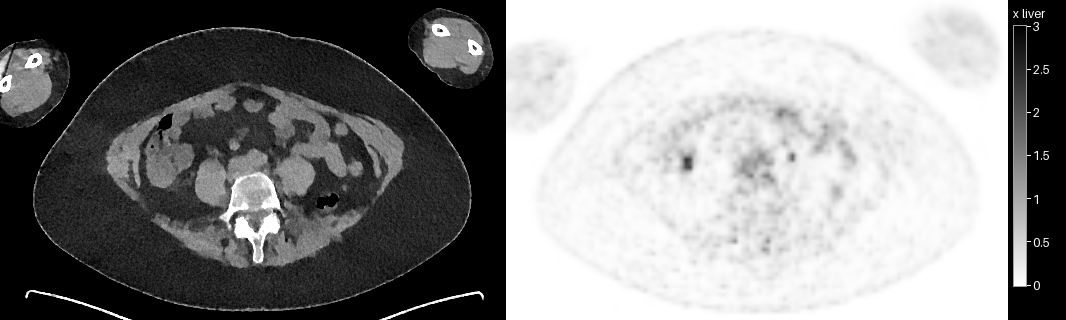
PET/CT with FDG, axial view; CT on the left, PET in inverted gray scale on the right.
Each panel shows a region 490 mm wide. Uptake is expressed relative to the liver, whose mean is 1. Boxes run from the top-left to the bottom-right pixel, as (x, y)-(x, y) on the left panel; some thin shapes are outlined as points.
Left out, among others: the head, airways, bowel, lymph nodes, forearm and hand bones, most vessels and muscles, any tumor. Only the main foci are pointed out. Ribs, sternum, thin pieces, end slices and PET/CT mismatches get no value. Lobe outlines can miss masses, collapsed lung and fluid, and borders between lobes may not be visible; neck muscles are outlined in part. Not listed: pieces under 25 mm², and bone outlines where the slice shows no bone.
The slice passes through the abdomen.
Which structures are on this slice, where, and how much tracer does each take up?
The left common iliac artery is at (257, 155)-(267, 166). The right common iliac artery is at (248, 150)-(259, 161). Left deep back muscles (266, 224)-(331, 265): mean uptake 0.3 times the liver's. Right deep back muscles (184, 229)-(250, 265): mean uptake 0.3 times the liver's. The left psoas is at (278, 158)-(311, 194), mean uptake 0.2 times the liver's. Right psoas, (197, 161)-(227, 204), mean uptake 0.1 times the liver's. Vertebra, (229, 174)-(278, 211) and (221, 212)-(226, 220) and (236, 220)-(277, 262), mean uptake 0.4 times the liver's.
There is increased uptake outside the named organs at (179, 158)-(184, 167) (peak uptake 2.4 times the liver's mean).